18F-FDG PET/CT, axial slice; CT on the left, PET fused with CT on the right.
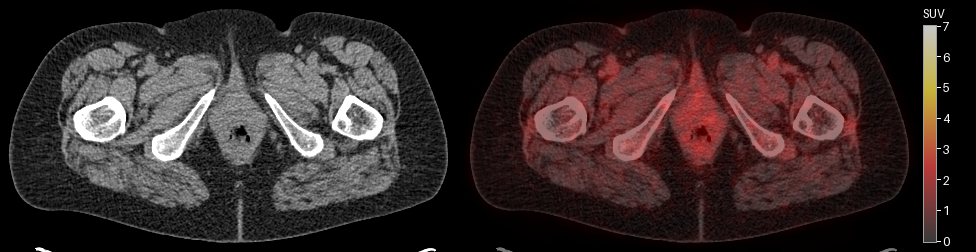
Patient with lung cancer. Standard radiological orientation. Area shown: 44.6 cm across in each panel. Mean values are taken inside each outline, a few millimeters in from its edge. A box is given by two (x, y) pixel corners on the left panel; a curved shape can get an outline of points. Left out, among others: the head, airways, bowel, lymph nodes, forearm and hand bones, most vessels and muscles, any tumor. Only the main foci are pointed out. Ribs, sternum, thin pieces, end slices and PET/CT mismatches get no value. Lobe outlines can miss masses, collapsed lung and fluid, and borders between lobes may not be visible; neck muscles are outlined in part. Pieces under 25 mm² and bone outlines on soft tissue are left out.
Pelvis.
[{"structure": "left gluteus maximus", "location": "(277, 149)-(394, 209)", "uptake": "SUVmean 0.6"}, {"structure": "right gluteus maximus", "location": "(69, 144)-(205, 205)", "uptake": "SUVmean 0.6"}, {"structure": "left iliopsoas", "location": "(334, 79)-(348, 98)"}, {"structure": "right iliopsoas", "location": "(111, 75)-(134, 100)", "uptake": "SUVmean 1.2"}, {"structure": "left inferior pubic (ischiopubic) ramus and ischium", "location": "outline (264, 93) (268, 93) (295, 124) (320, 136) (322, 148) (319, 152) (303, 155) (292, 145)", "uptake": "SUVmean 1.4"}, {"structure": "right inferior pubic (ischiopubic) ramus and ischium", "location": "outline (212, 89) (213, 98) (188, 136) (182, 152) (171, 160) (158, 158) (152, 152) (152, 139) (179, 126)", "uptake": "SUVmean 1.4"}, {"structure": "left femur", "location": "(332, 95)-(382, 139)", "uptake": "SUVmean 0.9"}, {"structure": "right femur", "location": "(73, 96)-(125, 141)", "uptake": "SUVmean 1.0"}]